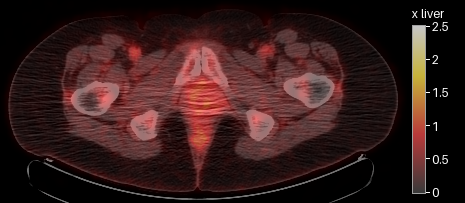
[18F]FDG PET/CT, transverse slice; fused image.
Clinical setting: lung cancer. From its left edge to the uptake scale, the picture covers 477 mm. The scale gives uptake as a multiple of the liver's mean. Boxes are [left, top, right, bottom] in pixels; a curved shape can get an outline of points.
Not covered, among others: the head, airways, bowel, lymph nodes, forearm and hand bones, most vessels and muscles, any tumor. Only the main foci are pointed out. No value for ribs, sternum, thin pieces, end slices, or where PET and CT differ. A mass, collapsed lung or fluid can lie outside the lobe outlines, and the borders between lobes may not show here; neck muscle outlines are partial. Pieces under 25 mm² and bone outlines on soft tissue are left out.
Pelvic level.
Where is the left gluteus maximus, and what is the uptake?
Outline 327,106 335,109 332,124 327,130 269,158 244,158 239,155 237,147 240,142 269,141 290,125; mean uptake 0.3 times the liver's.
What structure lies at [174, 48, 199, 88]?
Right pubic bone, mean uptake 0.6 times the liver's.
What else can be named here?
Left ischium: [246, 109, 273, 140]; mean uptake 0.5 times the liver's
Right femur: [71, 81, 119, 115]; mean uptake 0.4 times the liver's
Left pubic bone: [201, 46, 227, 91]; mean uptake 0.6 times the liver's
Right ischium: [130, 110, 157, 140]; mean uptake 0.5 times the liver's
Right iliopsoas: [107, 64, 123, 80]; mean uptake 0.3 times the liver's
Right gluteus maximus: [70, 116, 160, 158]; mean uptake 0.3 times the liver's
Left femur: [283, 72, 333, 107]; mean uptake 0.3 times the liver's
Left iliopsoas: [277, 60, 294, 74]